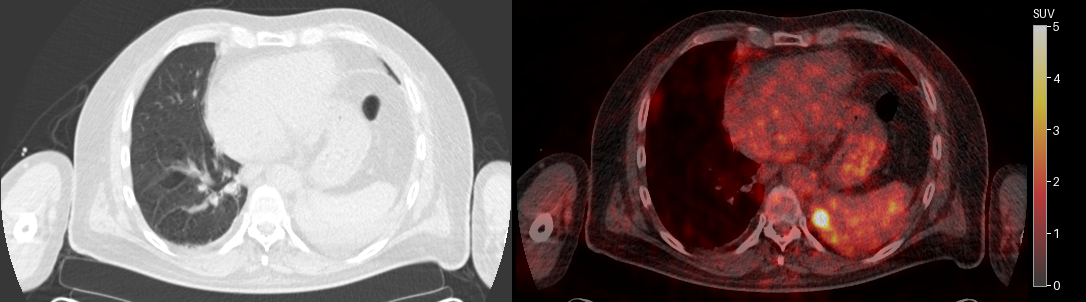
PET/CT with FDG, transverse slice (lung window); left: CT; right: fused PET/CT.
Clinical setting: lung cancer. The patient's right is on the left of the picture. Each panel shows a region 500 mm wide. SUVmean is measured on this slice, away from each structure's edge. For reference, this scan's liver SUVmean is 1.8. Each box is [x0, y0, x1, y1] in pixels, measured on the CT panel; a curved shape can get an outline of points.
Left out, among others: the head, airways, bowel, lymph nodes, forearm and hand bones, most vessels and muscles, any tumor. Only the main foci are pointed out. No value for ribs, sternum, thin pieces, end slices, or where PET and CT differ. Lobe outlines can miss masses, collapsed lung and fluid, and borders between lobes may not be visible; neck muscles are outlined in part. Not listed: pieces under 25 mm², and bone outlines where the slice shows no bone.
Level of the lung bases and upper abdomen.
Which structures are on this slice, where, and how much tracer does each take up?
Right lower lobe [131, 129, 243, 249]: SUVmean 0.4, well below the liver. Right middle lobe, [131, 43, 214, 142], SUVmean 0.3, well below the liver. The left upper lobe is at [383, 61, 399, 83]. The spleen is at [311, 181, 394, 235], SUVmean 1.7, similar to the liver. Stomach, [312, 104, 370, 185], SUVmean 1.4, below the liver. Myocardium [275, 63, 336, 129]: SUVmean 0.9, below the liver. Left atrium: [258, 130, 285, 155]. The right atrium is at [208, 92, 271, 157], SUVmean 1.3, below the liver. Left ventricle, [286, 99, 317, 128], SUVmean 1.5, below the liver. The right ventricle is at [232, 52, 331, 114], SUVmean 1.0, below the liver. The aorta is at [268, 164, 301, 191], SUVmean 1.3, below the liver. Left deep back muscles, [271, 244, 317, 272], SUVmean 0.7. Right deep back muscles [208, 241, 259, 272]: SUVmean 0.6. Right humerus, [13, 213, 36, 242], SUVmean 0.4. The sternum is at [256, 32, 290, 45]. The vertebrae (parts of three levels) are at [249, 225, 257, 231] and [275, 226, 283, 233] and [249, 231, 283, 250] and [262, 255, 268, 264]. The right ribs are at [164, 36, 187, 54] and [123, 96, 131, 131] and [121, 147, 128, 168] and [124, 187, 134, 208] and outline 246,214 249,218 249,224 238,243 226,251 221,251 223,246 238,231 and [146, 232, 174, 255]. Left ribs: [360, 35, 374, 46] and [406, 79, 419, 111] and [417, 136, 424, 159] and [408, 183, 417, 208] and [283, 218, 310, 252] and [349, 241, 385, 262].
Focal uptake in the chest, left of the midline, at [295, 211, 311, 230]: peak above SUV 5, the top of the scale. A focus of increased uptake lies in the chest, left of the midline, at [315, 236, 320, 243]; peak SUV 3.3 in this picture.